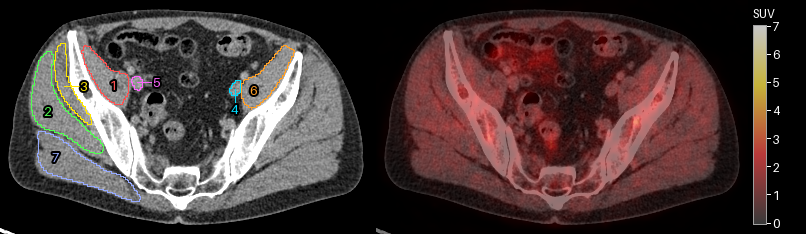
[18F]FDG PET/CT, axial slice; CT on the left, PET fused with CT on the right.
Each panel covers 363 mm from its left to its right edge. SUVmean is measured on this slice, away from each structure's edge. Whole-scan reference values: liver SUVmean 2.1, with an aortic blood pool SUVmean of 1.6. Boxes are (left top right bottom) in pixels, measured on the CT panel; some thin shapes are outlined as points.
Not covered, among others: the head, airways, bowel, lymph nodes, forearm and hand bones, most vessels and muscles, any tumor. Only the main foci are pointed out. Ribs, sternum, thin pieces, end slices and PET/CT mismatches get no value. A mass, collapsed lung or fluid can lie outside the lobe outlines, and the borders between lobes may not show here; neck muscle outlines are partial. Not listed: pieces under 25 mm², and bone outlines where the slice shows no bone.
Pelvis.
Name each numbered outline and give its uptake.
1: right iliopsoas, SUVmean about 1.3
2: right gluteus medius, SUVmean about 1.3
3: right gluteus minimus, SUVmean about 1.2
4: left iliac vein
5: right iliac vein
6: left iliopsoas, SUVmean about 1.4
7: right gluteus maximus, SUVmean about 0.9
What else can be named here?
Left iliac artery: (240 71 248 79)
Right iliac artery: (128 66 134 73)
Left deep back muscles: (198 200 207 206)
Left gluteus maximus: (226 140 337 204); SUVmean about 1.0
Left gluteus medius: outline 318,65 324,66 333,80 339,106 336,130 324,138 271,155 272,145 314,105; SUVmean about 1.1
Left gluteus minimus: outline 306,60 317,63 310,104 293,122 278,127 278,120 294,104 300,92 301,70; SUVmean about 1.3
Left ilium: outline 297,51 302,54 302,59 293,104 277,120 250,167 239,178 232,179 235,131 244,117 278,89; SUVmean about 1.6
Right ilium: outline 69,31 76,31 83,65 97,92 116,106 127,120 133,156 128,172 123,172 107,152 91,113 72,87; SUVmean about 1.7
Sacrum: outline 131,128 139,140 143,165 155,180 162,179 164,171 172,166 196,166 198,182 210,179 233,137 233,149 228,156 231,181 222,192 213,196 195,196 183,209 178,209 160,193 138,187 132,178 134,146; SUVmean about 1.1